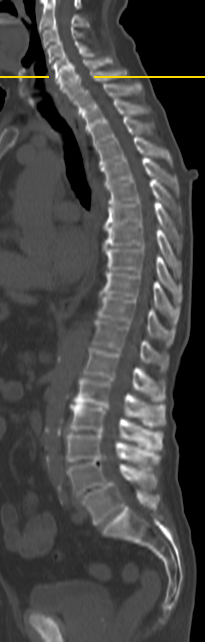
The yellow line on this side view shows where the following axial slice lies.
The line crosses the C6 vertebral body.
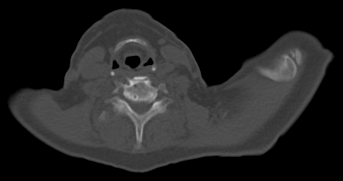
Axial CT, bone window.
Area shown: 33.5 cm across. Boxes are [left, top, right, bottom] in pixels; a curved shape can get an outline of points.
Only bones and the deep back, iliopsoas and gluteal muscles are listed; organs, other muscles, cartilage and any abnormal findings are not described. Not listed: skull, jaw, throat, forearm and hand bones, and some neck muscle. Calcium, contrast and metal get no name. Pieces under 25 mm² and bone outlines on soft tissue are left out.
The C6 vertebra is at [112, 77, 167, 99]. Part of C7: outline 115,96 127,102 137,114 147,113 152,103 158,100 171,99 164,112 155,113 142,125 141,147 137,149 137,134 131,117 118,112 110,101 106,101. Part of T1: [100, 113, 105, 119]. Left clavicle at [261, 56, 296, 79]. The left scapula is at [292, 50, 301, 63]. Left deep back muscles (part): [146, 117, 174, 145]. The right deep back muscles (part) are at [103, 117, 131, 145].